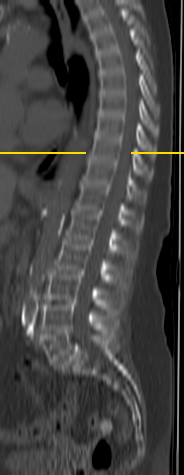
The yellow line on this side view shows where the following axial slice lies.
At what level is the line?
Level: T10.
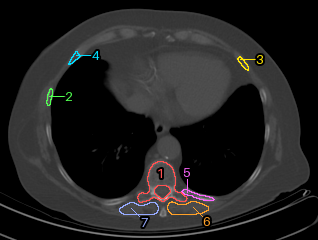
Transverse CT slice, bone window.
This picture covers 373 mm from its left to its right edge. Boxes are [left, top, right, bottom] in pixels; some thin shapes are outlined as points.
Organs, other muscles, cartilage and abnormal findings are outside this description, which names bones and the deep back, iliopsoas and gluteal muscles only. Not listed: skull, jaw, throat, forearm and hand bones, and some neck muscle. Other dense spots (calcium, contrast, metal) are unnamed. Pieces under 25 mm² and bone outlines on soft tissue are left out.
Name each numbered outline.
1: T10 vertebra
2: right 7th rib
3: left 6th rib
4: right 6th rib
5: left 10th rib
6: left deep back muscles
7: right deep back muscles
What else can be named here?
Part of T9: [160, 208, 165, 216]
Left 7th rib: [260, 90, 265, 104]
Left 8th rib: [265, 125, 269, 142]
Left 9th rib: [246, 167, 260, 186]
Right 8th rib: [46, 125, 51, 145]
Right 9th rib: [59, 166, 73, 186]
Right 10th rib: [104, 197, 128, 204]